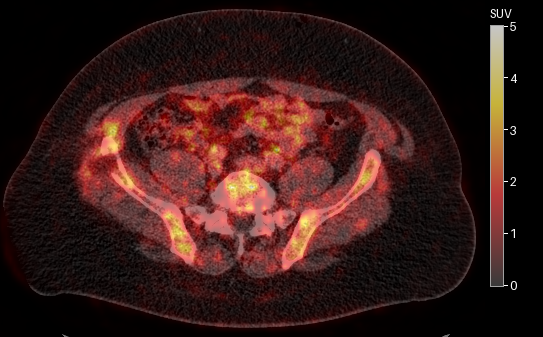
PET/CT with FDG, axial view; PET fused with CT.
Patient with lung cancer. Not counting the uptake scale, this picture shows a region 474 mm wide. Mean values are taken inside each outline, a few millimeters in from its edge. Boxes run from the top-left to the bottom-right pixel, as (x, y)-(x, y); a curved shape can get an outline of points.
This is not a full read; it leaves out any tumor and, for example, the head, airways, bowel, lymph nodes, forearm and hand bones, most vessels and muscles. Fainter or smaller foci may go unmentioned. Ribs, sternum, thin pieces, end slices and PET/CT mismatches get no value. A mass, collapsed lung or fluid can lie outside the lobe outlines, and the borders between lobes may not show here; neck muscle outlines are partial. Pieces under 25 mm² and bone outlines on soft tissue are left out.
The slice passes through the pelvis.
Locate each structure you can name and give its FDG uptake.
Anatomy and uptake:
- Left iliac artery: (264, 152)-(283, 169); SUVmean 1.5
- Right iliac artery: (209, 146)-(225, 159)
- Left iliac vein: (235, 155)-(267, 171); SUVmean 1.7
- Right common iliac vein: (208, 160)-(222, 175)
- Left deep back muscles: (246, 240)-(277, 276); SUVmean 0.9
- Right deep back muscles: (198, 235)-(234, 272); SUVmean 0.8
- Left gluteus maximus: (314, 257)-(334, 265)
- Right gluteus maximus: (135, 243)-(170, 260)
- Left gluteus medius: (311, 172)-(388, 249); SUVmean 0.9
- Right gluteus medius: (83, 175)-(168, 242); SUVmean 0.8
- Left iliopsoas: (280, 152)-(362, 208); SUVmean 1.0
- Right iliopsoas: (123, 150)-(202, 202); SUVmean 1.1
- Left ilium: outline (371, 148) (380, 152) (380, 165) (372, 187) (319, 224) (307, 240) (300, 259) (285, 270) (282, 252) (302, 212) (329, 208) (340, 202) (358, 181) (365, 154); SUVmean 2.4
- Right ilium: outline (109, 134) (117, 145) (120, 161) (132, 184) (156, 200) (171, 203) (182, 215) (185, 230) (195, 245) (191, 264) (170, 251) (172, 238) (163, 218) (141, 204) (112, 178) (109, 168) (115, 159) (101, 153) (101, 142); SUVmean 2.4
- Sacrum: (255, 208)-(295, 228) and (184, 205)-(223, 224); SUVmean 1.3
- Vertebra: (213, 171)-(275, 211) and (210, 220)-(229, 233) and (252, 223)-(271, 236) and (238, 235)-(243, 254); SUVmean 2.4